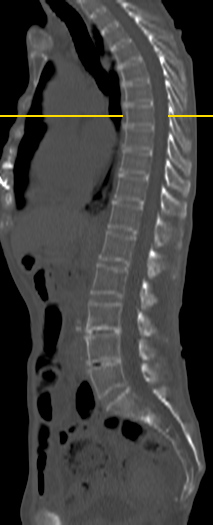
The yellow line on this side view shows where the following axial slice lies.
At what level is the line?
Level: T8.
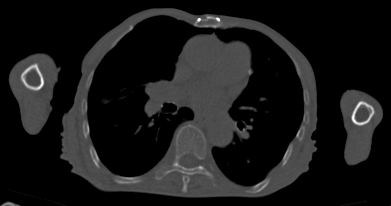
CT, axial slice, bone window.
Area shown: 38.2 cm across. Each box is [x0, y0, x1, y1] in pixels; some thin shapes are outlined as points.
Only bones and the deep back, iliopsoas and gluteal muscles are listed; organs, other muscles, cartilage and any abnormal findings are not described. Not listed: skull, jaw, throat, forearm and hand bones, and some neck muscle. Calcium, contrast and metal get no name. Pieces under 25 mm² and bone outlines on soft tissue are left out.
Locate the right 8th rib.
At [116, 177, 141, 183].
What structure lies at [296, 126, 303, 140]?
Left 6th rib.
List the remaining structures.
Sternum: [195, 15, 220, 27]
Left humerus: [351, 100, 374, 125]
Left 3rd rib: [291, 58, 300, 75]
Left 7th rib: [282, 144, 292, 165]
Part of T7: [182, 175, 189, 189]
Left 5th rib: [304, 112, 307, 123]
Left 8th rib: [247, 180, 267, 192]
Right deep back muscles: [151, 173, 181, 189]
T8 vertebra: outline 188,125 203,133 204,157 198,159 192,152 185,152 178,158 178,163 185,169 201,166 212,173 213,180 201,172 187,174 177,169 156,179 156,172 176,159 176,136 182,127
Right 7th rib: [90, 146, 98, 168]
Right humerus: [21, 63, 43, 90]
Right 6th rib: [84, 121, 89, 137]
Right 4th rib: [87, 72, 92, 86]
Left 4th rib: [304, 92, 309, 103]
Right 5th rib: [82, 101, 86, 112]
Right 3rd rib: [110, 29, 129, 48]
Left deep back muscles: [190, 177, 224, 192]